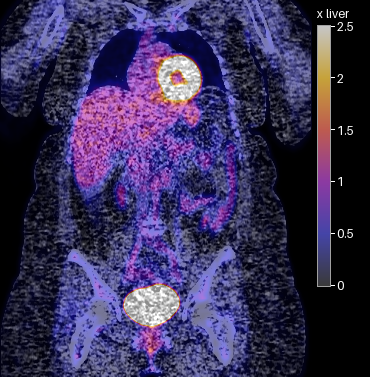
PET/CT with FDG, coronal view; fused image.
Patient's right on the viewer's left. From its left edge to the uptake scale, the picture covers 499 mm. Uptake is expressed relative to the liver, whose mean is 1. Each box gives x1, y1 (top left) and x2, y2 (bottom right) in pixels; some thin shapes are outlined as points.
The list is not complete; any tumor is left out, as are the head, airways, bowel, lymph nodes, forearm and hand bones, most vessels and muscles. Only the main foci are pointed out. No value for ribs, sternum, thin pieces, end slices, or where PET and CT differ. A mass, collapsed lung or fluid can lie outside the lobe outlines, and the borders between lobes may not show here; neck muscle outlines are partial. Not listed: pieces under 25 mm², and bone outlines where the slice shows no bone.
The plane lies in the middle of the trunk.
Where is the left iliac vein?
At x1=173 y1=271 x2=181 y2=289 and x1=155 y1=242 x2=165 y2=256.
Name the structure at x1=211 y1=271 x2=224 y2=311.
Left gluteus minimus, mean uptake 0.3 times the liver's.
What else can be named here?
Sternum: x1=143 y1=18 x2=165 y2=25
Urinary bladder: x1=135 y1=308 x2=150 y2=316
Right gluteus medius: x1=58 y1=266 x2=76 y2=317; mean uptake 0.4 times the liver's
Left ilium and acetabulum: outline 226,245 229,245 234,252 234,259 224,260 215,268 208,289 210,303 196,304 185,312 184,320 182,320 183,304 188,297 188,293 204,271 216,259 216,255; mean uptake 0.5 times the liver's
Right gluteus minimus: x1=75 y1=267 x2=90 y2=307; mean uptake 0.3 times the liver's
Inferior vena cava: x1=135 y1=180 x2=148 y2=238; mean uptake 0.6 times the liver's
Right ventricle: x1=145 y1=73 x2=166 y2=102; mean uptake 1.3 times the liver's
Right clavicle: x1=124 y1=1 x2=145 y2=21; mean uptake 0.5 times the liver's
Right upper lobe: x1=93 y1=31 x2=139 y2=66; mean uptake 0.2 times the liver's
Right iliopsoas: x1=86 y1=233 x2=129 y2=288; mean uptake 0.3 times the liver's
Left iliopsoas: x1=169 y1=222 x2=217 y2=287; mean uptake 0.3 times the liver's
Right atrium: x1=126 y1=56 x2=152 y2=93; mean uptake 0.9 times the liver's
Right iliac vein: x1=124 y1=268 x2=132 y2=287
Stomach: x1=179 y1=107 x2=199 y2=128; mean uptake 1.1 times the liver's
Main pulmonary artery: x1=155 y1=43 x2=168 y2=58; mean uptake 0.9 times the liver's
Right ilium and acetabulum: outline 73,248 79,251 107,287 114,292 120,310 120,320 117,320 115,311 106,304 93,303 94,289 89,277 81,266 72,260 68,260 68,254; mean uptake 0.5 times the liver's
Left gluteus medius: x1=222 y1=260 x2=240 y2=309; mean uptake 0.3 times the liver's
Left clavicle: x1=166 y1=0 x2=195 y2=24; mean uptake 0.4 times the liver's
Left femur: x1=191 y1=304 x2=234 y2=366; mean uptake 0.3 times the liver's
Left ribs: x1=179 y1=23 x2=185 y2=30 and x1=197 y1=31 x2=199 y2=34 and x1=210 y1=45 x2=213 y2=49 and x1=218 y1=56 x2=221 y2=62 and x1=221 y1=69 x2=224 y2=74 and x1=224 y1=81 x2=228 y2=88 and x1=229 y1=95 x2=232 y2=102 and x1=230 y1=113 x2=234 y2=119 and x1=235 y1=131 x2=238 y2=135 and x1=239 y1=154 x2=240 y2=159
Pancreas: x1=133 y1=153 x2=150 y2=175 and x1=164 y1=138 x2=183 y2=152; mean uptake 0.8 times the liver's
Left ventricle: x1=158 y1=63 x2=194 y2=94; above 2.5 times the liver's mean, the top of the scale
Liver: x1=73 y1=88 x2=181 y2=197; here 1.0 times the whole liver's mean
Right iliac artery: x1=122 y1=258 x2=131 y2=281
Aorta: x1=138 y1=40 x2=153 y2=56 and x1=151 y1=177 x2=159 y2=200; mean uptake 0.9 times the liver's
Right inferior pubic (ischiopubic) ramus: x1=133 y1=336 x2=139 y2=347
Right humerus: x1=41 y1=4 x2=62 y2=46; mean uptake 0.4 times the liver's
Myocardium: outline 174,57 182,57 195,63 201,75 198,88 187,99 167,99 157,78 158,73 164,79 168,90 172,94 185,94 190,90 195,83 195,72 189,65 185,62 175,62 168,66 163,64 165,60 173,59; above 2.5 times the liver's mean, the top of the scale
Left humerus: outline 244,0 257,1 270,35 272,52 269,52 261,42; mean uptake 0.3 times the liver's
Right ribs: x1=127 y1=23 x2=129 y2=28 and x1=113 y1=31 x2=117 y2=34 and x1=100 y1=45 x2=103 y2=49 and x1=90 y1=60 x2=93 y2=65 and x1=86 y1=73 x2=90 y2=80 and x1=82 y1=87 x2=87 y2=91 and x1=77 y1=100 x2=81 y2=105 and x1=74 y1=117 x2=76 y2=124 and x1=70 y1=136 x2=72 y2=141
Right middle lobe: x1=87 y1=62 x2=129 y2=94; mean uptake 0.3 times the liver's
Right femur: x1=70 y1=302 x2=111 y2=369; mean uptake 0.4 times the liver's
Right common iliac vein: x1=132 y1=233 x2=142 y2=265
Vertebrae (parts of two levels): x1=144 y1=220 x2=161 y2=223 and x1=145 y1=230 x2=161 y2=234
Left upper lobe: x1=157 y1=31 x2=223 y2=88; mean uptake 0.3 times the liver's
Left iliac artery: outline 162,242 164,242 170,248 175,261 175,265 173,265 169,260 168,255 164,250
Left inferior pubic (ischiopubic) ramus: x1=163 y1=336 x2=170 y2=348
On PET there is increased uptake at x1=124 y1=285 x2=178 y2=326, in or next to the urinary bladder (peak above 2.5 times the liver's mean, the top of the scale). The bladder's uptake reaches beyond its CT outline.